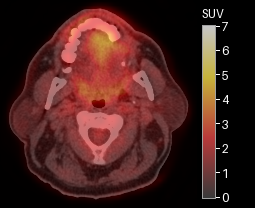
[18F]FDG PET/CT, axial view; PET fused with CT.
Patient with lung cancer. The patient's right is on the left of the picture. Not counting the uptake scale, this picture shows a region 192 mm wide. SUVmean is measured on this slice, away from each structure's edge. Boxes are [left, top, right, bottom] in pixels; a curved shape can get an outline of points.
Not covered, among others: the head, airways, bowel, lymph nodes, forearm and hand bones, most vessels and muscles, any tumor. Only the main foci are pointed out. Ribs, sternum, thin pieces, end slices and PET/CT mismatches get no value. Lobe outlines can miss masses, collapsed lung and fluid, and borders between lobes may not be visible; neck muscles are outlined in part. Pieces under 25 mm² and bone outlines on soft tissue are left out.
Level of the upper cervical spine.
| Structure | Location | Uptake |
|---|---|---|
| cervical vertebra | [76, 111, 121, 164] | SUVmean 1.9 |
A focus of increased uptake lies at the level of the upper neck, over 4 cm in front of the spine, near the midline, at [88, 25, 126, 70]; peak SUV 4.3 in this picture. A focus of increased uptake lies at the level of the upper neck, near the midline, in front of the spine, at [77, 78, 125, 101]; peak SUV 3.5 in this picture. Focal uptake at the level of the upper neck, over 4 cm in front of the spine, at [69, 16, 89, 38]: peak SUV 3.2 in this picture.